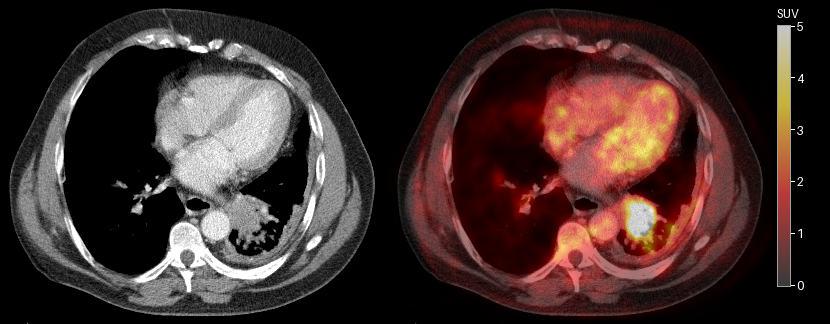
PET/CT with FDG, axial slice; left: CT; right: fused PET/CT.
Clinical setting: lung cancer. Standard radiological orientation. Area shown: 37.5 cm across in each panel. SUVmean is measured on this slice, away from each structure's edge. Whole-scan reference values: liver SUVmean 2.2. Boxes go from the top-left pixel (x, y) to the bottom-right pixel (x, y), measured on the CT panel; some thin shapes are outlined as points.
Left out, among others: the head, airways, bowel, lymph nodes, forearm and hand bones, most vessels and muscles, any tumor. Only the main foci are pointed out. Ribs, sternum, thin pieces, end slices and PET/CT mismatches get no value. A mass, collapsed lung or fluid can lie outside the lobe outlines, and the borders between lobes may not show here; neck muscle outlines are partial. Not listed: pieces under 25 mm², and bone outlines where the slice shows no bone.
Thoracic level.
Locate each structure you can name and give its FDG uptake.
| Structure | Location | Uptake |
|---|---|---|
| lower lobe of the left lung | (241, 164) to (306, 219) and (237, 248) to (254, 254) and (230, 232) to (235, 240) | - |
| lower lobe of the right lung | (64, 144) to (183, 273) | mean SUV 0.5, well below the liver |
| middle lobe of the right lung | (64, 47) to (194, 176) | mean SUV 0.4, well below the liver |
| upper lobe of the left lung | outline (303, 119) (308, 125) (304, 150) (307, 173) (299, 163) (294, 163) (274, 175) (261, 178) (278, 160) (292, 155) (294, 136) | - |
| heart muscle | outline (261, 80) (276, 82) (285, 90) (290, 100) (290, 123) (270, 163) (251, 172) (241, 172) (238, 165) (256, 157) (268, 146) (277, 130) (283, 112) (278, 91) (271, 87) (258, 90) (230, 123) (207, 143) (203, 141) (203, 131) (238, 96) | mean SUV 2.2, similar to the liver |
| left atrium | (178, 147) to (236, 187) | mean SUV 2.0, similar to the liver |
| right atrium | (157, 105) to (193, 155) | mean SUV 2.1, similar to the liver |
| left ventricle | (206, 88) to (282, 166) | mean SUV 2.6, above the liver |
| right ventricle | (178, 74) to (260, 130) | mean SUV 1.7, below the liver |
| aorta | (201, 211) to (230, 240) | mean SUV 2.2, similar to the liver |
| left paraspinal muscles | (194, 271) to (231, 293) | mean SUV 0.9 |
| right paraspinal muscles | (143, 274) to (183, 296) | mean SUV 1.0 |
| left scapula | (307, 236) to (320, 248) | - |
| sternum | (189, 45) to (207, 52) | - |
| vertebrae (parts of two levels) | (169, 222) to (203, 267) and (181, 271) to (191, 290) | mean SUV 2.2 |
| right ribs | (72, 77) to (86, 106) and (55, 148) to (62, 173) and (67, 226) to (93, 264) and outline (169, 252) (172, 258) (161, 272) (150, 280) (135, 280) (158, 266) | - |
| left ribs | (309, 105) to (322, 136) and (317, 154) to (324, 183) and (305, 196) to (314, 227) and outline (206, 249) (220, 264) (235, 271) (254, 270) (283, 256) (285, 260) (265, 276) (232, 277) (216, 271) (205, 260) (203, 253) | - |
A focus of increased uptake lies in the chest, left of the midline, next to the lower lobe of the left lung, at (238, 200) to (267, 250); peak above the display maximum of SUV 5.